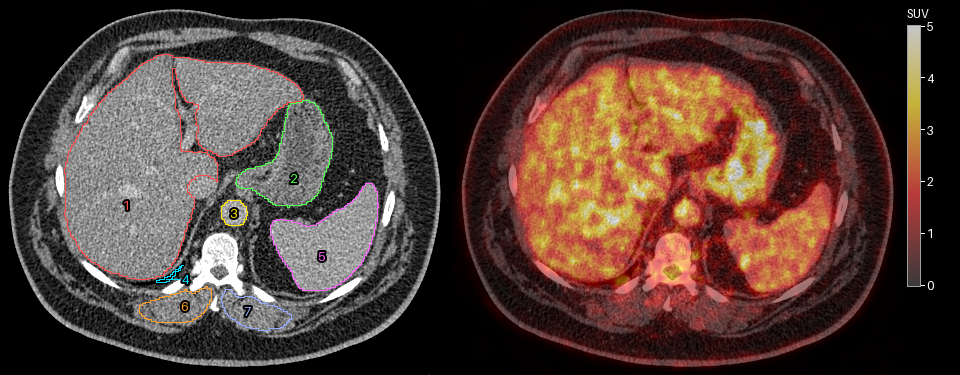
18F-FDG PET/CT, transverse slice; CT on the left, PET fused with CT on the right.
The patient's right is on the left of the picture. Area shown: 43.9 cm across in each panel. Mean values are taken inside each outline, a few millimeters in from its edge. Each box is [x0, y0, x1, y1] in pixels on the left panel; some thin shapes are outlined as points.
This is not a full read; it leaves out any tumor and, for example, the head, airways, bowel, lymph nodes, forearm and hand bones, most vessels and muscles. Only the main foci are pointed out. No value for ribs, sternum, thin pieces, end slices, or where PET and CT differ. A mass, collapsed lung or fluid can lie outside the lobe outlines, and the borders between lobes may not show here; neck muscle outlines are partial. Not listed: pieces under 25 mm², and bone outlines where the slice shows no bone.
Abdominal level.
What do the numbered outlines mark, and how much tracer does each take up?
1: liver, SUVmean about 2.7
2: stomach, SUVmean about 3.2; in or next to it: peak over SUV 5, where the scale ends
3: aorta, SUVmean about 3.1
4: right lower lobe
5: spleen, SUVmean about 2.4
6: right deep back muscles, SUVmean about 0.9
7: left deep back muscles, SUVmean about 0.9
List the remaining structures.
Inferior vena cava: [188, 176, 217, 198]; SUVmean about 2.8
Portal and splenic vein: [179, 105, 197, 150]
Vertebrae (parts of two levels): [190, 234, 243, 295] and [212, 297, 217, 310]; SUVmean about 2.2
Right ribs: [76, 97, 92, 122] and [56, 166, 63, 196] and [192, 262, 199, 273] and [84, 263, 120, 288] and [164, 279, 184, 292]
Left ribs: [379, 125, 388, 150] and [382, 192, 394, 225] and [238, 266, 242, 273] and [319, 279, 358, 302] and [253, 286, 272, 301]